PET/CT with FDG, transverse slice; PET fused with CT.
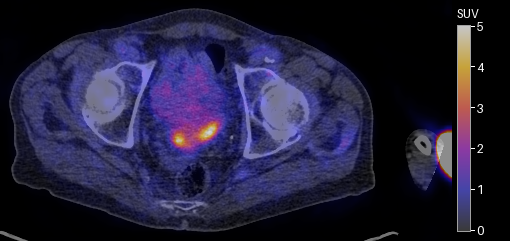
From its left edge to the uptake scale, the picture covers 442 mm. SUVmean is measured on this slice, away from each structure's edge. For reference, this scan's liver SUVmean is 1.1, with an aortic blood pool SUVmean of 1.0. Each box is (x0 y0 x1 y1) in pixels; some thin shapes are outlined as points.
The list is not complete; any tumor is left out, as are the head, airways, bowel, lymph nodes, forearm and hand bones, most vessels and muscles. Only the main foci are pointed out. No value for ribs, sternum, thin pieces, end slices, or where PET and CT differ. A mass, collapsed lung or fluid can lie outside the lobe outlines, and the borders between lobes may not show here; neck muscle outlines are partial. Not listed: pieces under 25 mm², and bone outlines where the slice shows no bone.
The slice passes through the pelvis.
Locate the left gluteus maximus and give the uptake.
At (217 157 350 213); SUVmean 0.5.
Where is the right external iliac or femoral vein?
At (125 46 138 60).
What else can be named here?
Left iliopsoas: (283 57 316 79); SUVmean 0.3
Right hip bone around the acetabulum: (83 60 155 147); SUVmean 0.5
Left gluteus minimus: (308 111 332 142)
Left gluteus medius: (317 140 342 156)
Right gluteus minimus: outline 54,81 58,83 68,108 84,121 90,134 69,128 53,113 49,88; SUVmean 0.4
Right femur: (82 82 117 111); SUVmean 0.4
Left external iliac or femoral artery: (265 49 279 62)
Urinary bladder: (190 83 226 138); peak above SUV 5, the top of the scale
Right gluteus medius: (22 92 58 137); SUVmean 0.5
Coccyx or lowest sacrum: (159 200 205 210)
Left external iliac or femoral vein: (250 52 264 65)
Right gluteus maximus: outline 39,141 52,141 90,152 134,185 149,192 158,211 148,213 109,199 51,170 37,156; SUVmean 0.4
Left femur: (259 83 310 132); SUVmean 0.5
Right iliopsoas: (71 43 115 65); SUVmean 0.4
Right external iliac or femoral artery: (114 41 125 53)
Left ilium, acetabulum and superior pubic ramus: (234 64 298 159); SUVmean 0.7
Increased uptake in or close to the urinary bladder lies at (201 126 214 137); peak above SUV 5, the top of the scale.
Focal uptake at the level of the pelvis, 26 cm left of the midline, at (436 132 451 176): peak above SUV 5, the top of the scale.
There is increased uptake at (175 137 182 142) (peak SUV 4.8 in this picture).